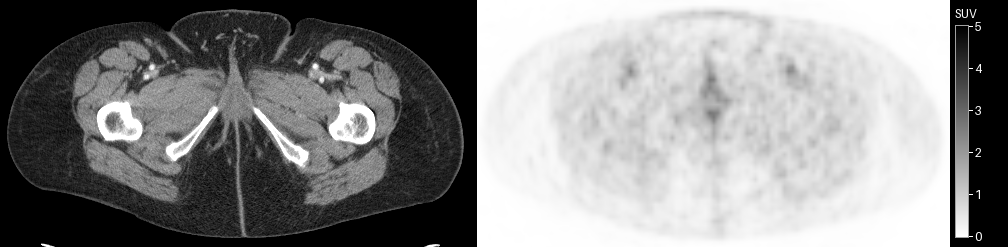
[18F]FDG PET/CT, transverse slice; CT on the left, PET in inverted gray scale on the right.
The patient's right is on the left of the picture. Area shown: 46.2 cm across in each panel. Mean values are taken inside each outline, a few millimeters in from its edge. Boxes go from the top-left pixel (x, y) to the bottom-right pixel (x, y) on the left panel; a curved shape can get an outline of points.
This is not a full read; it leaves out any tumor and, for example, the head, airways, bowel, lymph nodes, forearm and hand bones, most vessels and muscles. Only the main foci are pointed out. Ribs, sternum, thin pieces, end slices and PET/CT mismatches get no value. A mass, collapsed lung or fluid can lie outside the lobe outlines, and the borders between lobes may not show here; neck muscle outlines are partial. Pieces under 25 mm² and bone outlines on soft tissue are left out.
Pelvic level.
Left gluteus maximus (309, 150) to (385, 203): SUVmean about 0.7. Right gluteus maximus, (88, 144) to (176, 199), SUVmean about 0.7. Left iliopsoas at (330, 92) to (341, 105). Left inferior pubic (ischiopubic) ramus and ischium outline (253, 107) (286, 140) (307, 152) (304, 166) (283, 154): SUVmean about 1.0. Right inferior pubic (ischiopubic) ramus and ischium, outline (213, 107) (216, 107) (215, 114) (187, 152) (175, 160) (171, 159) (166, 147) (187, 137), SUVmean about 0.8. Left femur (329, 103) to (374, 143): SUVmean about 0.9. Right femur (97, 101) to (141, 139): SUVmean about 0.9.